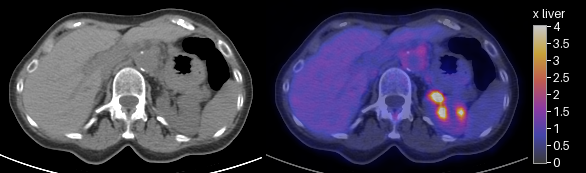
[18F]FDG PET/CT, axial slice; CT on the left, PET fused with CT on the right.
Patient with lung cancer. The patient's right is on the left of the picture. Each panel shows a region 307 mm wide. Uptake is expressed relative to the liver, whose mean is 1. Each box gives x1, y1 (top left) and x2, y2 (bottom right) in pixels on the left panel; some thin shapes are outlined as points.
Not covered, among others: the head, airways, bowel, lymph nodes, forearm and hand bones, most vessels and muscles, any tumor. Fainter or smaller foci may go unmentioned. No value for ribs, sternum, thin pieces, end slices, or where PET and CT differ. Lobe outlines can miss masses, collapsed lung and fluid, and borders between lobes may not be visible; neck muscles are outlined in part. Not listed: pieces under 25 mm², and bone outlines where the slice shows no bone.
The slice passes through the abdomen.
The left kidney is at x1=179 y1=96 x2=198 y2=123 and x1=156 y1=96 x2=170 y2=115, mean uptake 1.5 times the liver's. The liver is at x1=24 y1=28 x2=120 y2=132 and x1=122 y1=24 x2=185 y2=42, mean uptake on this slice 1.0 times the whole liver's mean. Spleen x1=199 y1=82 x2=235 y2=137: mean uptake 0.7 times the liver's. The stomach is at x1=171 y1=55 x2=203 y2=86, mean uptake 0.7 times the liver's; in or next to it: peak uptake 2.5 times the liver's mean. Aorta x1=135 y1=51 x2=157 y2=72: mean uptake 1.0 times the liver's. Inferior vena cava at x1=99 y1=56 x2=119 y2=75. Portal and splenic vein: x1=188 y1=87 x2=210 y2=100 and x1=165 y1=74 x2=176 y2=87. Left deep back muscles x1=135 y1=119 x2=173 y2=150: mean uptake 0.4 times the liver's. Right deep back muscles x1=85 y1=120 x2=121 y2=147: mean uptake 0.4 times the liver's. Vertebrae (parts of two levels) x1=97 y1=68 x2=146 y2=120 and x1=117 y1=111 x2=124 y2=118 and x1=131 y1=111 x2=140 y2=119 and x1=123 y1=126 x2=133 y2=138: mean uptake 0.8 times the liver's. Right ribs at x1=27 y1=61 x2=36 y2=71 and x1=18 y1=81 x2=21 y2=91 and x1=27 y1=116 x2=36 y2=126 and x1=86 y1=118 x2=95 y2=127 and x1=66 y1=134 x2=81 y2=138. Left ribs: x1=221 y1=47 x2=230 y2=55 and x1=234 y1=70 x2=241 y2=81 and x1=238 y1=96 x2=242 y2=108 and x1=157 y1=117 x2=166 y2=124 and x1=215 y1=128 x2=224 y2=135 and x1=176 y1=135 x2=188 y2=141.
On PET there is increased uptake at x1=162 y1=90 x2=181 y2=120 and x1=190 y1=107 x2=199 y2=120, in or next to the left kidney (brightest of these: peak above 4 times the liver's mean, the top of the scale).